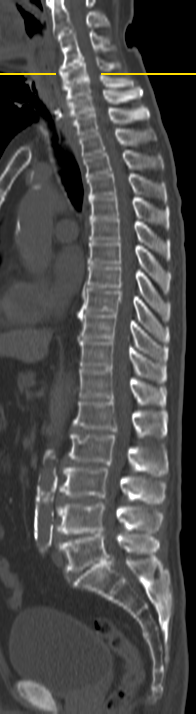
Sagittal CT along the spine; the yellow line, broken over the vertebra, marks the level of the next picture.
The line crosses the C5 vertebral body.
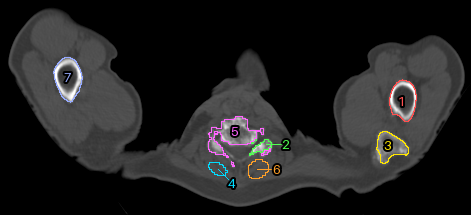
Axial CT, bone window.
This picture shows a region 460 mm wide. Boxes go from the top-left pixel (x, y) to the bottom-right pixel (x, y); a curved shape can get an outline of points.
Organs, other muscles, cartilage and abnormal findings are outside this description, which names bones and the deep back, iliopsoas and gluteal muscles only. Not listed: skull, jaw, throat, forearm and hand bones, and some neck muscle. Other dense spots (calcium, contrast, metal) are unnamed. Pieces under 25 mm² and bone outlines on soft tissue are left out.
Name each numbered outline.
1: left humerus
2: C6 vertebra
3: left scapula
4: right deep back muscles (part)
5: C5 vertebra
6: left deep back muscles (part)
7: right humerus
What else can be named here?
Left clavicle: (374, 150) to (379, 161)